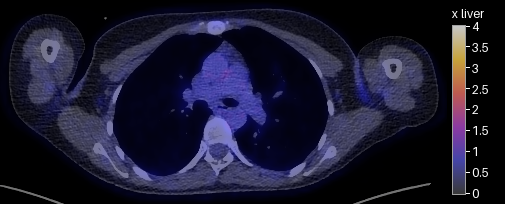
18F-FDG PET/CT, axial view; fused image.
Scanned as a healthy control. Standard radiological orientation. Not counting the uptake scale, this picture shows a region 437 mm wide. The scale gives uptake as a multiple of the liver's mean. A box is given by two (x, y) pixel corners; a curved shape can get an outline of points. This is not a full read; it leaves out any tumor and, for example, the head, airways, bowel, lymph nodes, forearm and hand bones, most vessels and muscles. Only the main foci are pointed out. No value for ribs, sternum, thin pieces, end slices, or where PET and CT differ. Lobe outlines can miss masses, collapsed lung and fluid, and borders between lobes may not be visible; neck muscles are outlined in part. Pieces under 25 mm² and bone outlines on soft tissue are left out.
The slice passes through the chest.
Anatomy and uptake:
Left lower lobe: (236, 118)-(315, 169); mean uptake 0.2 times the liver's
Right lower lobe: (135, 109)-(212, 174); mean uptake 0.2 times the liver's
Left upper lobe: (222, 28)-(327, 143); mean uptake 0.2 times the liver's
Right upper lobe: (115, 34)-(221, 160); mean uptake 0.2 times the liver's
Aorta: (202, 54)-(227, 79) and (227, 106)-(246, 128); mean uptake 0.8 times the liver's
Pulmonary artery: outline (233, 62) (240, 62) (248, 70) (246, 81) (249, 89) (265, 113) (262, 121) (253, 118) (232, 95) (221, 95) (214, 100) (195, 97) (213, 82) (220, 81); mean uptake 0.8 times the liver's
Left deep back muscles: (223, 164)-(254, 181); mean uptake 0.3 times the liver's
Right deep back muscles: (189, 164)-(212, 181); mean uptake 0.3 times the liver's
Left humerus: (382, 58)-(401, 78); mean uptake 0.2 times the liver's
Right humerus: (40, 39)-(59, 62); mean uptake 0.2 times the liver's
Left scapula: (319, 146)-(335, 163) and (304, 167)-(315, 174)
Right scapula: (94, 143)-(127, 176)
Sternum: (205, 21)-(226, 33)
Vertebrae (parts of two levels): (204, 118)-(231, 145) and (204, 152)-(212, 160) and (224, 153)-(232, 160) and (212, 162)-(228, 174)
Right ribs: (113, 85)-(122, 101) and (107, 121)-(112, 134) and (180, 143)-(205, 173) and (116, 147)-(123, 158) and (133, 167)-(149, 178)
Left ribs: (309, 59)-(320, 77) and (327, 101)-(332, 114) and (318, 135)-(325, 149) and (231, 142)-(251, 165) and (290, 162)-(305, 175)